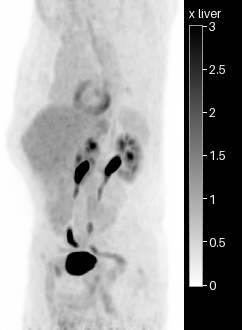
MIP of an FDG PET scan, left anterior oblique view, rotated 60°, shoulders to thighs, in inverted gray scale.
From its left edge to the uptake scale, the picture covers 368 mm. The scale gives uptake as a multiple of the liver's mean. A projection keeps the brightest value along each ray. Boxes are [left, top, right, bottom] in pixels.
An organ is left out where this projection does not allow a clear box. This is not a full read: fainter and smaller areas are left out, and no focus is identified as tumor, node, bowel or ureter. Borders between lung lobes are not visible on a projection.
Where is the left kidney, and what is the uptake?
At [107, 132, 144, 185]; peak over 3 x liver, where the scale ends.
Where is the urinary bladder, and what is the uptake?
At [62, 249, 99, 275]; peak over 3 x liver, where the scale ends.
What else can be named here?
Right kidney: [69, 129, 102, 188]; peak over 3 x liver, where the scale ends
Liver: [18, 103, 107, 188]; projected value about 1.1 x the liver's mean
Heart: [45, 74, 111, 120]; peak uptake 2.2 times the liver's mean
Further increased uptake at [66, 229, 77, 248] (peak over 3 x liver, where the scale ends) lies outside the named organs, though on this projection it may overlap them.